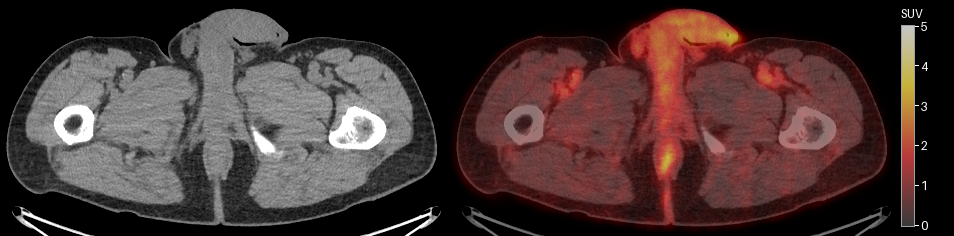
[18F]FDG PET/CT, transverse slice; CT on the left, PET fused with CT on the right.
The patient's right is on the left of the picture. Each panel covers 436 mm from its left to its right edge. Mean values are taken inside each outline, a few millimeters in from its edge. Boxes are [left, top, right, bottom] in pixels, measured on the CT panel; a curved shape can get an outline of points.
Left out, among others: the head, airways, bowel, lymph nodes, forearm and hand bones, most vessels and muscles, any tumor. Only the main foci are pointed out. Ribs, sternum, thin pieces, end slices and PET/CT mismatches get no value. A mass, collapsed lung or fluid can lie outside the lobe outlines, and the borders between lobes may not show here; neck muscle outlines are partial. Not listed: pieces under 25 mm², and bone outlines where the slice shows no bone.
Pelvis.
[{"structure": "left gluteus maximus", "location": "[253, 155, 371, 206]", "uptake": "SUVmean 0.7"}, {"structure": "right gluteus maximus", "location": "[56, 149, 180, 201]", "uptake": "SUVmean 0.7"}, {"structure": "left inferior pubic (ischiopubic) ramus and ischium", "location": "[252, 127, 274, 154]"}, {"structure": "left femur", "location": "[330, 106, 385, 149]", "uptake": "SUVmean 0.6"}, {"structure": "right femur", "location": "[54, 105, 93, 143]", "uptake": "SUVmean 0.5"}]